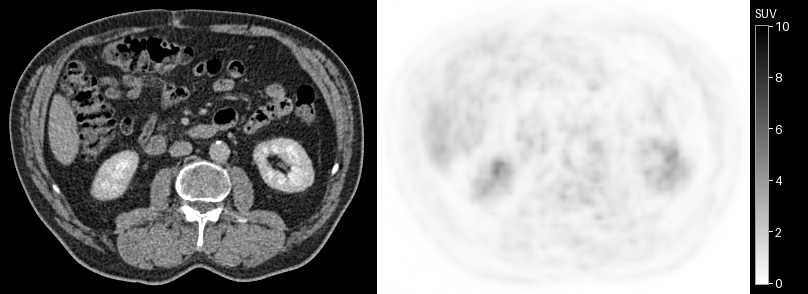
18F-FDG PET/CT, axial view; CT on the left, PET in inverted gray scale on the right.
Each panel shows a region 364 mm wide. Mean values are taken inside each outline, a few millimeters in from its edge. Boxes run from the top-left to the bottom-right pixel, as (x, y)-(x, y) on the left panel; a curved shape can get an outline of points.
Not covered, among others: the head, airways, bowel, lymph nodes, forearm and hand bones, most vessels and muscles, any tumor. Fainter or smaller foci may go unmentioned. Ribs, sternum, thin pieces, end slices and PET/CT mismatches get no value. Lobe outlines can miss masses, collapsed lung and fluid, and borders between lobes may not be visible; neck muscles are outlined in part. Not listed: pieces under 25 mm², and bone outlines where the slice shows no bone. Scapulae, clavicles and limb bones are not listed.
Abdominal level.
[{"structure": "left kidney", "location": "(253, 137)-(314, 192)", "uptake": "SUVmean 2.1"}, {"structure": "right kidney", "location": "(92, 151)-(138, 199)", "uptake": "SUVmean 2.5"}, {"structure": "liver", "location": "(49, 94)-(78, 164)", "uptake": "SUVmean 2.0"}, {"structure": "aorta", "location": "(209, 140)-(229, 161)", "uptake": "SUVmean 1.8"}, {"structure": "inferior vena cava", "location": "(169, 140)-(191, 156)", "uptake": "SUVmean 0.6"}, {"structure": "left deep back muscles", "location": "(206, 222)-(282, 263)", "uptake": "SUVmean 0.7"}, {"structure": "right deep back muscles", "location": "(121, 222)-(195, 266)", "uptake": "SUVmean 0.7"}, {"structure": "left psoas", "location": "(232, 168)-(252, 209)", "uptake": "SUVmean 0.9"}, {"structure": "right psoas", "location": "(152, 170)-(169, 209)", "uptake": "SUVmean 0.9"}, {"structure": "vertebra", "location": "(175, 162)-(231, 201) and outline (183, 207) (188, 207) (199, 214) (220, 210) (217, 219) (207, 219) (203, 225) (200, 246) (198, 246) (199, 224) (195, 219) (192, 221) (187, 219)", "uptake": "SUVmean 1.4"}, {"structure": "left rib", "location": "(333, 165)-(337, 172)"}]
On PET there is increased uptake at (117, 163)-(124, 175), in or next to the right kidney (peak SUV 4.8 in this picture).